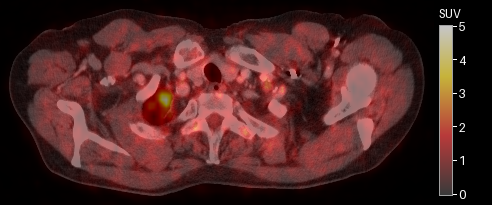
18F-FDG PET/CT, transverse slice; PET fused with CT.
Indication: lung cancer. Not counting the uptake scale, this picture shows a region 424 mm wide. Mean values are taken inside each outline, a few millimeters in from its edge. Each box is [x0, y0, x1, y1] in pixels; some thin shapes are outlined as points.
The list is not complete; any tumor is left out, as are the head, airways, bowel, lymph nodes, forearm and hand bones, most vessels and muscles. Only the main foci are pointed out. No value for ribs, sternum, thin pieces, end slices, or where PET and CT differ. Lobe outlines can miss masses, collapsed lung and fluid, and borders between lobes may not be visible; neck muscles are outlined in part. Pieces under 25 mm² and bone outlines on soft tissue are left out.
Lower neck and top of the chest.
[{"structure": "right upper lobe", "location": "[144, 90, 169, 122]"}, {"structure": "left thyroid lobe", "location": "[212, 55, 238, 81]", "uptake": "SUVmean about 1.4"}, {"structure": "right thyroid lobe", "location": "[187, 55, 211, 85]"}, {"structure": "left deep back muscles", "location": "[220, 134, 252, 161]", "uptake": "SUVmean about 1.0"}, {"structure": "right deep back muscles", "location": "[176, 134, 206, 159]", "uptake": "SUVmean about 0.9"}, {"structure": "left clavicle", "location": "[231, 48, 275, 72]", "uptake": "SUVmean about 0.7"}, {"structure": "right clavicle", "location": "[173, 41, 203, 67]", "uptake": "SUVmean about 1.2"}, {"structure": "left humerus", "location": "[342, 62, 377, 98]", "uptake": "SUVmean about 0.7"}, {"structure": "left scapula", "location": "outline 341,89 355,97 370,99 357,115 373,122 371,140 365,148 355,117 346,116 333,123 323,120 327,110 340,102", "uptake": "SUVmean about 0.7"}, {"structure": "right scapula", "location": "outline 59,100 77,102 88,128 125,150 124,154 86,139 78,151 80,167 73,165 73,119 58,107", "uptake": "SUVmean about 0.9"}, {"structure": "vertebrae (parts of two levels)", "location": "[199, 94, 207, 101] and [216, 94, 232, 106] and [180, 108, 210, 135] and [220, 110, 253, 138] and [207, 130, 223, 163]", "uptake": "SUVmean about 1.8"}, {"structure": "right ribs", "location": "[136, 76, 159, 101] and [178, 102, 195, 120] and [130, 123, 164, 138]"}, {"structure": "left ribs", "location": "[268, 100, 286, 116] and [239, 110, 276, 136]"}]
Focal uptake in the chest, right of the midline, next to the right upper lobe, at [161, 95, 168, 105]: peak SUV 4.8 in this picture.